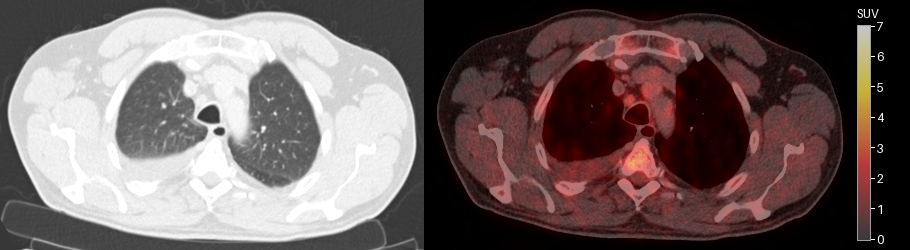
[18F]FDG PET/CT, axial view (lung window); CT on the left, PET fused with CT on the right.
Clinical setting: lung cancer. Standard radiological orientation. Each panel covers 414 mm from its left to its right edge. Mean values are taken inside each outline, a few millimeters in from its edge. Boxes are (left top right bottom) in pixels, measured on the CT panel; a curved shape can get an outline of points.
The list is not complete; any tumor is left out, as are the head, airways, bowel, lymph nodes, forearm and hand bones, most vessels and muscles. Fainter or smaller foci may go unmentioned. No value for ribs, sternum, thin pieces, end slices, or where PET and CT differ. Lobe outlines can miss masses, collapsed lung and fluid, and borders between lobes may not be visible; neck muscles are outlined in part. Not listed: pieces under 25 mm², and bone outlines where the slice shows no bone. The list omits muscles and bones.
Thoracic level.
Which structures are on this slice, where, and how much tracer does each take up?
[{"structure": "left lower lobe", "location": "(239 163 292 187)"}, {"structure": "left upper lobe", "location": "(228 61 320 180)", "uptake": "SUVmean 0.5"}, {"structure": "right upper lobe", "location": "(116 61 207 160)", "uptake": "SUVmean 0.7"}, {"structure": "aorta", "location": "(228 106 244 130)"}]